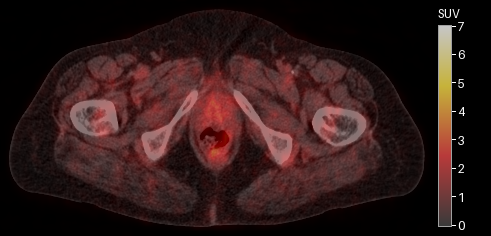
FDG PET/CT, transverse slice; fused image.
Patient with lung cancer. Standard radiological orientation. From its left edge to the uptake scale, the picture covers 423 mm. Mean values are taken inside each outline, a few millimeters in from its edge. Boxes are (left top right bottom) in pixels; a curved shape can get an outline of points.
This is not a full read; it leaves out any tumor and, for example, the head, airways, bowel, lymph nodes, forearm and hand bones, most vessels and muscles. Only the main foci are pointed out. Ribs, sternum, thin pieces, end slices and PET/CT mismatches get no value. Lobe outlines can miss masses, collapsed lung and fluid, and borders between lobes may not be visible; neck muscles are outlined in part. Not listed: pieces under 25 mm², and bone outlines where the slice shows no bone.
The slice passes through the pelvis.
| Structure | Location | Uptake |
|---|---|---|
| left gluteus maximus | (240 148 372 212) | SUVmean 0.7 |
| right gluteus maximus | (62 139 192 210) | SUVmean 0.6 |
| left iliopsoas | (305 90 324 109) | - |
| right iliopsoas | (108 91 121 104) | - |
| left inferior pubic (ischiopubic) ramus and ischium | outline 230,87 242,93 267,128 291,138 291,152 285,163 275,161 266,141 253,129 | SUVmean 1.0 |
| right inferior pubic (ischiopubic) ramus and ischium | outline 192,92 197,92 196,100 174,125 163,154 157,160 151,160 144,152 141,136 168,124 | SUVmean 1.1 |
| left femur | (312 107 365 146) | SUVmean 0.8 |
| right femur | (70 100 118 136) | SUVmean 1.0 |